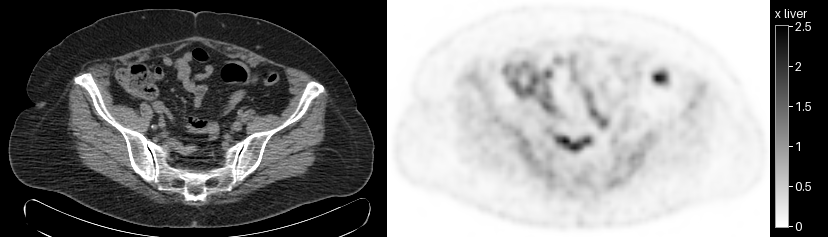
[18F]FDG PET/CT, transverse slice; left: CT; right: PET, darker meaning more uptake.
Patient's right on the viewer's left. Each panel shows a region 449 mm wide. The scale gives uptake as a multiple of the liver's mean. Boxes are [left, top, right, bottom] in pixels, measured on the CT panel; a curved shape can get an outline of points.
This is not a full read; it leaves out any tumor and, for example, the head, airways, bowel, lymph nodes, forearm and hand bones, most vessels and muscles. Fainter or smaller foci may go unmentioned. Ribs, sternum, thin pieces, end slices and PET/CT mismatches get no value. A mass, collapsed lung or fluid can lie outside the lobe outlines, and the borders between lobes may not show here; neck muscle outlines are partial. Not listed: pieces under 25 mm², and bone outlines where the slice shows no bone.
Pelvis.
Outlined structures:
Right iliac artery: [152, 124, 156, 129]
Left iliac vein: [231, 121, 241, 131]
Right iliac vein: [158, 120, 164, 127]
Right deep back muscles: [174, 195, 181, 198]
Left gluteus maximus: outline 307,151 313,158 303,171 270,182 247,194 235,194 241,186 269,167; mean uptake 0.2 times the liver's
Right gluteus maximus: outline 79,144 94,149 146,182 158,194 158,199 151,199 86,165 77,154; mean uptake 0.3 times the liver's
Left gluteus medius: [263, 103, 323, 163]; mean uptake 0.3 times the liver's
Right gluteus medius: outline 73,95 80,97 90,117 97,124 120,140 126,150 127,162 119,161 72,132 69,125 69,102; mean uptake 0.4 times the liver's
Right gluteus minimus: outline 82,90 87,92 94,108 110,127 103,125 91,114
Left iliopsoas: outline 297,93 300,94 300,101 296,111 275,126 250,132 238,118 240,112 249,109 258,116 278,114; mean uptake 0.3 times the liver's
Right iliopsoas: [102, 91, 152, 132]; mean uptake 0.4 times the liver's
Left ilium: outline 311,82 322,86 323,90 311,100 298,119 270,136 258,165 241,180 237,180 236,167 243,148 242,143 249,136 274,129 289,119 299,107; mean uptake 0.7 times the liver's
Right ilium: outline 85,74 90,74 107,111 148,142 147,149 154,169 150,180 144,179 135,171 122,133 99,114 89,92 75,82 77,77; mean uptake 0.8 times the liver's
Sacrum: [148, 143, 241, 200]; mean uptake 0.7 times the liver's